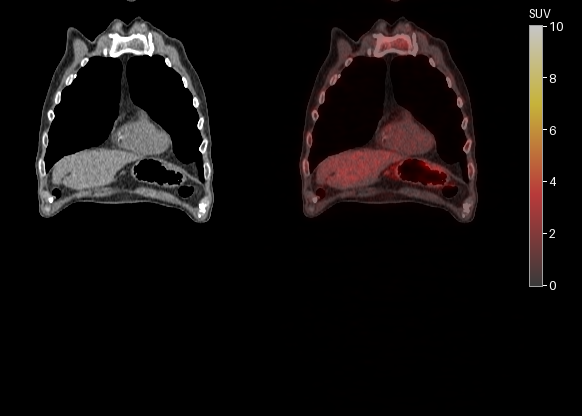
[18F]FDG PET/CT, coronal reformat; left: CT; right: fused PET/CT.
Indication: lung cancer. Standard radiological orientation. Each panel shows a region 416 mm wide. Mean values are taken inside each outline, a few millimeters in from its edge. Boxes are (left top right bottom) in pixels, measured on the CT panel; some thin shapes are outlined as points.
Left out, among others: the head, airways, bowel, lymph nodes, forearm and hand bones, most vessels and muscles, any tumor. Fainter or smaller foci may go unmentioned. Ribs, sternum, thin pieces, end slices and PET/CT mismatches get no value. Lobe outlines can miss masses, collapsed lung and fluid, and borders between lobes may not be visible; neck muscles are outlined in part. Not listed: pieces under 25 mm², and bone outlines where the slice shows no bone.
The plane lies in the front part of the trunk.
[{"structure": "liver", "location": "(51 150 139 188)", "uptake": "SUVmean 2.0"}, {"structure": "right lower lobe", "location": "(45 154 60 170)"}, {"structure": "right middle lobe", "location": "(45 101 116 156)", "uptake": "SUVmean 0.2"}, {"structure": "left upper lobe", "location": "(127 56 201 168)", "uptake": "SUVmean 0.2"}, {"structure": "right upper lobe", "location": "(60 56 120 111)", "uptake": "SUVmean 0.2"}, {"structure": "stomach", "location": "(130 157 185 186)", "uptake": "SUVmean 1.3"}, {"structure": "myocardium", "location": "(156 129 172 149)"}, {"structure": "right ventricle", "location": "(118 111 162 153)", "uptake": "SUVmean 1.3"}, {"structure": "sternum", "location": "(110 32 146 57)"}, {"structure": "right ribs", "location": "(81 58 87 65) and (65 75 75 83) and (55 92 59 102) and (47 111 53 119) and (43 133 47 143) and (39 159 44 173)"}, {"structure": "left ribs", "location": "(165 60 171 66) and (182 77 186 87) and (193 97 197 106) and (198 118 202 126) and (200 139 207 151) and (203 163 209 177)"}]